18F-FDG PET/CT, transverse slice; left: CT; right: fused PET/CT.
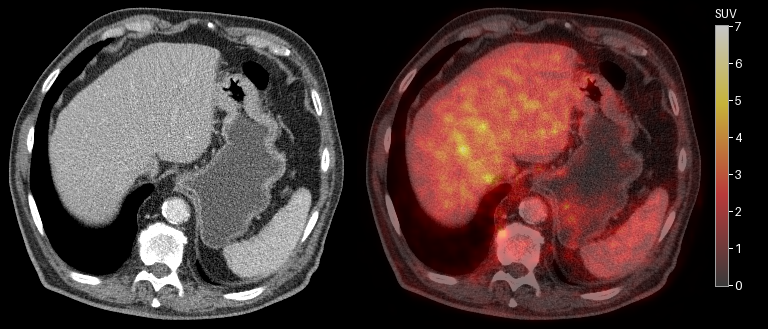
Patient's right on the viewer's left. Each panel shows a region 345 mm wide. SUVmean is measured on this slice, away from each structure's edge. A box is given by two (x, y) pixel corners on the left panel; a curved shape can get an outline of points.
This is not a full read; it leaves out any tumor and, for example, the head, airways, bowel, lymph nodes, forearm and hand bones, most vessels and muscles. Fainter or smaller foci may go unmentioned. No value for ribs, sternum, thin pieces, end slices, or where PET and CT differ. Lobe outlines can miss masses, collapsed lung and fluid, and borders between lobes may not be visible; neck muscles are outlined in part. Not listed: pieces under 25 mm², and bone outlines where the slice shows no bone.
Lower chest and upper abdomen.
Liver, (49, 42)-(220, 221), SUVmean 2.8. Right lower lobe outline (56, 89) (62, 90) (49, 108) (46, 159) (52, 188) (65, 212) (84, 228) (105, 228) (120, 215) (130, 194) (141, 186) (151, 185) (151, 192) (137, 206) (136, 233) (131, 249) (122, 264) (112, 272) (87, 273) (64, 261) (50, 242) (33, 196) (30, 173) (36, 123) (44, 99): SUVmean 0.6. Right middle lobe: outline (100, 43) (102, 45) (77, 75) (62, 88) (50, 92) (56, 79) (81, 52). Spleen (223, 188)-(311, 276): SUVmean 1.9. Stomach (177, 74)-(285, 247): SUVmean 1.1. The aorta is at (163, 197)-(189, 222), SUVmean 1.8. Inferior vena cava: (135, 162)-(149, 173). The left deep back muscles are at (161, 288)-(216, 310), SUVmean 0.4. The right deep back muscles are at (104, 280)-(151, 302), SUVmean 0.6. The vertebrae (parts of two levels) are at (135, 223)-(185, 296) and (152, 299)-(159, 305), SUVmean 1.8. Right ribs: (43, 71)-(57, 92) and (27, 128)-(32, 152) and (29, 196)-(43, 235) and (72, 273)-(99, 284). Left ribs: (312, 91)-(320, 115) and (321, 149)-(328, 170) and (301, 213)-(317, 241) and (224, 288)-(260, 299).